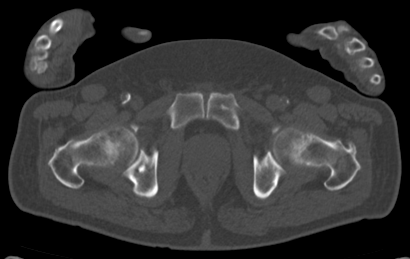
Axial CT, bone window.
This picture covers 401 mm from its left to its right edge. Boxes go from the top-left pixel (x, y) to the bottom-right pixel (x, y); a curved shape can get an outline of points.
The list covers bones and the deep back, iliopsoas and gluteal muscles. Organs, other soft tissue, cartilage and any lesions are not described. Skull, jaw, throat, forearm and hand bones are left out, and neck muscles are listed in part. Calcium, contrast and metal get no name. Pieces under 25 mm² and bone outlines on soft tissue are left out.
Pelvis.
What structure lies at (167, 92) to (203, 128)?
Right pubic bone.
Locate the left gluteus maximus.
At (221, 186) to (365, 233).
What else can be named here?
Left pubic bone: (207, 92) to (238, 130)
Right acetabulum: (132, 126) to (137, 131)
Left femur: (272, 127) to (360, 190)
Left ischium: (253, 154) to (285, 199)
Right iliopsoas: (89, 103) to (117, 123)
Right gluteus maximus: (46, 186) to (189, 231)
Left iliopsoas: (292, 103) to (328, 133)
Right ischium: (124, 149) to (157, 199)
Right femur: (48, 125) to (139, 188)